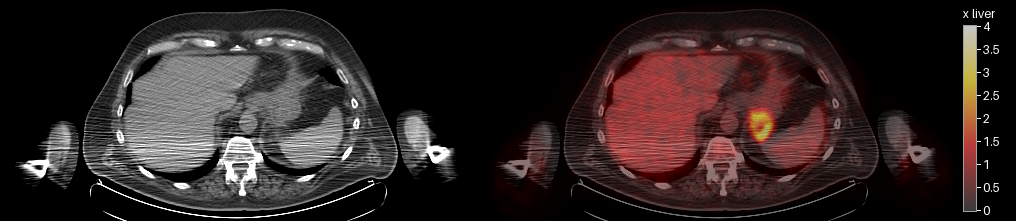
[18F]FDG PET/CT, transverse slice; left: CT; right: fused PET/CT.
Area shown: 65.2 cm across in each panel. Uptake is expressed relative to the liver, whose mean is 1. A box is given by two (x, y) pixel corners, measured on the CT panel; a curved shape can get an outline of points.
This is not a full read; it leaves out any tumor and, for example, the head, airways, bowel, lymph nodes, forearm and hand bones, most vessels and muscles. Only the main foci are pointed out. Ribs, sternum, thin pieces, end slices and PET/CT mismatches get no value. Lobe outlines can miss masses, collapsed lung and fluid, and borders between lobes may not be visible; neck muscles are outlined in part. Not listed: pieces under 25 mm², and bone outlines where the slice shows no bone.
Level of the lung bases and upper abdomen.
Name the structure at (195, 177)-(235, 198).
Right deep back muscles, mean uptake 0.3 times the liver's.
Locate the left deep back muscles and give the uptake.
At (247, 176)-(294, 197); mean uptake 0.3 times the liver's.
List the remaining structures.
Stomach: (249, 74)-(302, 118); mean uptake 0.6 times the liver's; in or next to it: peak uptake 3.0 times the liver's mean
Sternum: (233, 45)-(241, 49)
Right middle lobe: (137, 57)-(155, 74)
Left upper lobe: (322, 67)-(338, 84)
Vertebrae (parts of two levels): (223, 137)-(257, 183) and (229, 175)-(237, 181) and (239, 175)-(252, 195); mean uptake 0.8 times the liver's
Left lower lobe: outline (265, 157) (273, 164) (293, 170) (321, 167) (310, 173) (295, 175) (294, 173) (274, 169) (267, 163)
Right lower lobe: outline (217, 150) (218, 160) (207, 172) (197, 178) (176, 181) (159, 173) (191, 172) (207, 164) and (126, 85)-(130, 103)
Spleen: (280, 106)-(343, 167); mean uptake 0.7 times the liver's
Liver: (124, 56)-(256, 171); here 1.0 times the whole liver's mean
Aorta: (239, 114)-(257, 132); mean uptake 0.6 times the liver's
Left humerus: (428, 148)-(433, 157)
Inferior vena cava: (214, 105)-(223, 113)
Right ribs: (124, 70)-(132, 85) and (118, 105)-(121, 115) and (117, 132)-(122, 142) and (215, 160)-(222, 169) and (139, 166)-(153, 177) and (174, 183)-(188, 188)
Left ribs: (337, 69)-(347, 82) and (352, 98)-(357, 107) and (354, 118)-(359, 128) and (342, 146)-(352, 159) and (256, 157)-(263, 163) and (297, 175)-(314, 181)
Further areas of uptake in the abdomen or pelvis: (270, 117)-(291, 140); peak uptake 3.6 times the liver's mean.